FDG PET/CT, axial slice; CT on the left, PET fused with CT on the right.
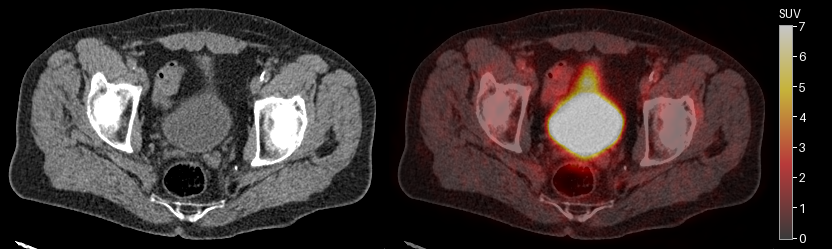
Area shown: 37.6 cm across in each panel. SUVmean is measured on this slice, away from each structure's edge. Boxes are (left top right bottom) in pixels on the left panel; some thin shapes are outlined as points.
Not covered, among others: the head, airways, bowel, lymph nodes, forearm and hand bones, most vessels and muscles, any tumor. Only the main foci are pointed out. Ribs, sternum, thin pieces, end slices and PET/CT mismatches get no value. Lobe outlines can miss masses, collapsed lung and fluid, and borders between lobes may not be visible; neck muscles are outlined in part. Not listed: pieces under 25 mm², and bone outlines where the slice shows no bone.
Pelvic level.
| Structure | Location | Uptake |
|---|---|---|
| urinary bladder | (162 61 231 151) | peak above SUV 7, the top of the scale |
| left external iliac or femoral artery | (260 70 270 81) | - |
| right external iliac or femoral artery | (128 58 136 69) | - |
| left external iliac or femoral vein | (251 76 262 92) | - |
| right external iliac or femoral vein | (135 67 147 81) | - |
| left gluteus maximus | outline 342,161 345,161 344,166 324,188 304,197 274,204 244,217 222,221 211,218 212,213 232,199 272,176 300,165 | SUVmean 0.5 |
| right gluteus maximus | (40 139 156 217) | SUVmean 0.5 |
| left gluteus medius | (314 95 356 163) | SUVmean 0.5 |
| right gluteus medius | (32 72 71 144) | SUVmean 0.6 |
| left gluteus minimus | (300 90 331 152) | SUVmean 0.6 |
| right gluteus minimus | (64 72 94 137) | SUVmean 0.6 |
| left iliopsoas | (265 61 319 95) | SUVmean 0.9 |
| right iliopsoas | (81 44 131 81) | SUVmean 0.8 |
| left ilium and acetabulum | (251 95 305 166) | SUVmean 0.8 |
| right ilium and acetabulum | (88 72 140 152) | SUVmean 1.0 |
| sacrum | outline 152,195 164,199 169,205 172,202 190,202 207,209 217,202 222,201 224,204 209,209 191,221 188,217 192,214 190,204 182,209 180,212 184,217 180,218 165,204 151,200 | - |
| left femur | (280 117 296 137) | - |